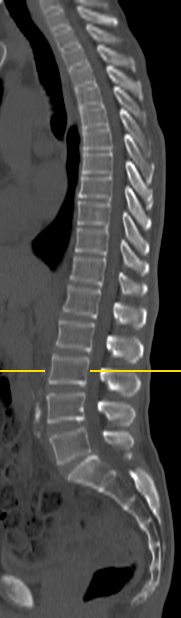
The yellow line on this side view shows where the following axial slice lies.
The line runs through the body of L3.
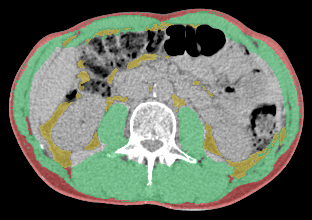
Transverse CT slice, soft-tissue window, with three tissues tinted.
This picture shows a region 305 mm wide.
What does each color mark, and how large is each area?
Yellow: visceral fat, 26 cm²
Green: skeletal muscle, 145 cm²
Red: subcutaneous fat, 43 cm²